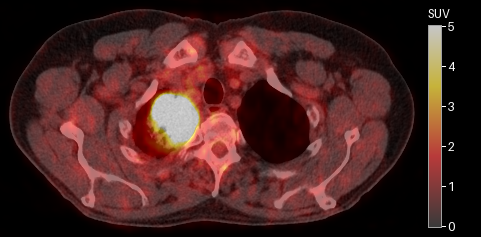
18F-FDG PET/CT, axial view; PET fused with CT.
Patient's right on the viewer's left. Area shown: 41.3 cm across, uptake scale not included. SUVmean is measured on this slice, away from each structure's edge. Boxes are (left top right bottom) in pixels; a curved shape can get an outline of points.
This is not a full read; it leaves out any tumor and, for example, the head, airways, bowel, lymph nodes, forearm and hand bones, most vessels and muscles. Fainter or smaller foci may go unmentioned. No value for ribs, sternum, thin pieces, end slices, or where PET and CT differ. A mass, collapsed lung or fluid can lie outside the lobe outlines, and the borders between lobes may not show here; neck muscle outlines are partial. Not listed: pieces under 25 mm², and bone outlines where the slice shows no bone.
Level of the thoracic inlet.
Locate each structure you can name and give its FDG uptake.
| Structure | Location | Uptake |
|---|---|---|
| left upper lobe | (238 82 307 161) | SUVmean 0.4 |
| right upper lobe | (135 129 157 152) and (138 101 151 120) | - |
| left deep back muscles | (223 164 254 194) | SUVmean 0.7 |
| right deep back muscles | (177 161 213 194) | SUVmean 1.1 |
| left clavicle | (228 41 256 66) | SUVmean 1.4 |
| right clavicle | (164 40 197 67) | SUVmean 1.6 |
| left scapula | outline 353,129 358,131 359,137 351,145 346,163 324,189 334,201 333,206 321,207 305,187 278,207 274,200 287,191 307,183 315,187 340,166 347,152 345,133 | SUVmean 1.1 |
| right scapula | outline 67,122 83,134 82,154 88,165 98,172 110,173 136,185 147,199 144,205 137,190 121,181 108,182 102,178 94,183 93,206 83,203 82,198 90,191 91,180 78,161 77,143 61,131 | SUVmean 1.2 |
| vertebrae (parts of two levels) | (201 113 234 131) and outline 221,132 234,133 234,148 239,160 231,161 222,170 216,195 212,195 215,173 209,162 200,157 184,158 188,152 203,145 204,136 | SUVmean 1.8 |
| right ribs | (137 81 156 108) and (120 121 131 137) and (186 130 201 147) and (121 147 142 163) | - |
| left ribs | (268 70 292 97) and (308 109 317 126) and (237 131 243 141) and (308 139 320 155) and (272 170 293 177) | - |
There is a focus of increased uptake in the chest, right of the midline, next to a right rib (peak above SUV 5, the top of the scale), at (150 93 198 145).